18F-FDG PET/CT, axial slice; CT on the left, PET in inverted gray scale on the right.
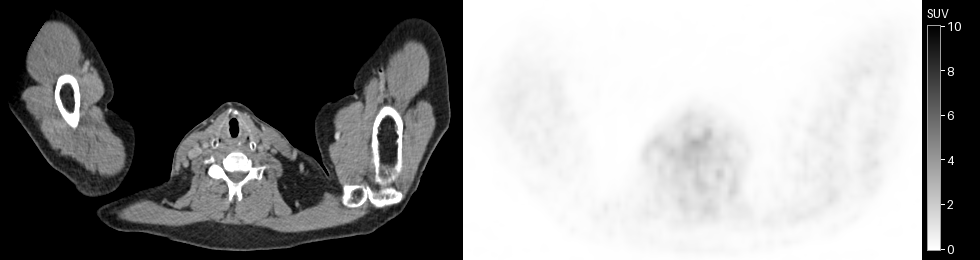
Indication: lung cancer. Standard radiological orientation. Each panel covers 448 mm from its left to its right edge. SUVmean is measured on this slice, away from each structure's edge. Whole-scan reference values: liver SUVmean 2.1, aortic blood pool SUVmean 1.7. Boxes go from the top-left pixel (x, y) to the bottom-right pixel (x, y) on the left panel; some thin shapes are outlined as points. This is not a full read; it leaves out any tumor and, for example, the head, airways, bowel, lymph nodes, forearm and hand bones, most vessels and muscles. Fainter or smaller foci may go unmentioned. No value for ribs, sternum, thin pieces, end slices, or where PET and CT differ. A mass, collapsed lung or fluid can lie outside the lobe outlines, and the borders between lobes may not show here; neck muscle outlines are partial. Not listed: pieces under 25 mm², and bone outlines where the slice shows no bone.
Middle of the neck.
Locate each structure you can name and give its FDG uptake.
Left clavicle (344, 186) to (367, 205): SUVmean 0.6. Left humerus, (373, 105) to (401, 181), SUVmean 0.4. The right humerus is at (55, 73) to (79, 126), SUVmean 0.6. The left scapula is at (366, 180) to (400, 205), SUVmean 0.4. The cervical vertebrae (parts of two levels) are at (223, 153) to (247, 169) and (205, 158) to (213, 162) and outline (248, 161) (250, 161) (251, 169) (263, 166) (264, 168) (259, 179) (251, 177) (241, 186) (233, 186) (222, 177) (214, 177) (208, 172) (215, 164) (231, 183) (238, 184) (251, 171) (250, 168) (240, 169) (246, 166) and (228, 184) to (241, 200).